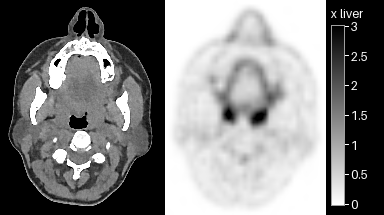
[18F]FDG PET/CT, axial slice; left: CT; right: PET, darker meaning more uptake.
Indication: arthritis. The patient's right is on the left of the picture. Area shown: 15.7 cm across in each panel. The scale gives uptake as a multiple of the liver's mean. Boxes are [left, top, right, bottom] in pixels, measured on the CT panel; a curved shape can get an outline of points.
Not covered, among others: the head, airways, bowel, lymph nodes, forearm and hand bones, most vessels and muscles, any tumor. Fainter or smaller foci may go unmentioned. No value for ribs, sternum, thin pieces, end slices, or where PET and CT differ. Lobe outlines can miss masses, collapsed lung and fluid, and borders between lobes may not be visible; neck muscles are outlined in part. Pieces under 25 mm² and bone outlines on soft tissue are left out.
Level of the upper cervical spine.
Anatomy and uptake:
Cervical vertebrae (parts of two levels): [74, 132, 90, 140] and [67, 141, 93, 152] and outline 58,150 65,150 66,158 77,167 90,161 95,153 102,156 102,163 94,163 88,169 84,169 79,175 79,183 72,184 71,168 63,161 54,161
An area of increased uptake lies at the level of the upper neck, near the midline, in front of the spine, covering [53, 81, 115, 126]; peak above 3 times the liver's mean, the top of the scale. Focal uptake at the level of the upper neck, over 4 cm in front of the spine, near the midline, at [70, 64, 76, 71]: peak uptake 1.6 times the liver's mean. There is a focus of increased uptake at the level of the upper neck, over 4 cm in front of the spine (peak uptake 1.5 times the liver's mean), at [91, 68, 96, 80].